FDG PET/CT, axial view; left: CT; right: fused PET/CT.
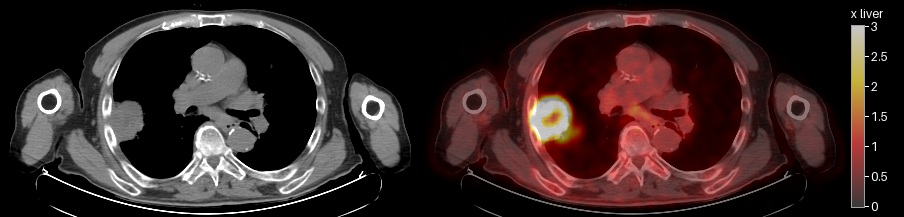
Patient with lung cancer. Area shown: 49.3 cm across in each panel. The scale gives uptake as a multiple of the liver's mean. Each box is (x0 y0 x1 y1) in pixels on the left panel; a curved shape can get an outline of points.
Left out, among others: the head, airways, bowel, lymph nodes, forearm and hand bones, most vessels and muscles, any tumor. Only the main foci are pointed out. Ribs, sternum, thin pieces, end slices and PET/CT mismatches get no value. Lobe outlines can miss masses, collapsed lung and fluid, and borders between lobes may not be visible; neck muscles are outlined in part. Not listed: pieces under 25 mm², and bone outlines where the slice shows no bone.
Chest.
Left lower lobe, (238 125 307 170) and (241 123 249 127), mean uptake 0.3 times the liver's. The right lower lobe is at (127 114 207 177), mean uptake 0.4 times the liver's. Left upper lobe, (216 26 315 139), mean uptake 0.2 times the liver's. Right upper lobe (113 26 217 127) and (121 144 139 156): mean uptake 0.3 times the liver's. The aorta is at (193 45 224 74) and (229 127 255 152), mean uptake 0.7 times the liver's. Pulmonary artery, (181 59 244 104) and (258 122 265 129), mean uptake 0.7 times the liver's. Left deep back muscles (220 174 247 190): mean uptake 0.4 times the liver's. The right deep back muscles are at (181 176 212 193), mean uptake 0.6 times the liver's. Left humerus, (362 95 386 119), mean uptake 0.2 times the liver's. Right humerus (37 89 60 113): mean uptake 0.2 times the liver's. The left scapula is at outline 310,169 312,170 308,177 300,185 285,193 280,190 287,183 300,177. Right scapula at outline 110,170 119,179 135,186 140,191 139,193 132,194 116,184 110,176. Sternum at (197 15 225 25). The vertebrae (parts of two levels) are at (197 126 226 155) and outline 221,158 242,173 242,178 239,179 223,169 216,170 and outline 204,159 213,170 207,170 193,182 188,182 187,179 189,176 198,169 and (209 171 218 184). Right ribs: (140 24 166 37) and (107 62 119 84) and (102 98 110 116) and (105 124 115 151) and outline 194,153 200,155 197,165 184,178 172,184 142,186 124,168 127,164 147,177 165,182 178,175 193,160. Left ribs: (260 22 290 39) and (310 65 320 84) and (316 99 324 113) and (307 130 319 151) and outline 228,148 243,164 259,172 279,171 297,161 299,165 286,179 265,180 235,166 224,155.
Increased uptake in the right lung field, in or next to the right upper lobe covers (102 94 154 143) (peak above 3 times the liver's mean, the top of the scale).